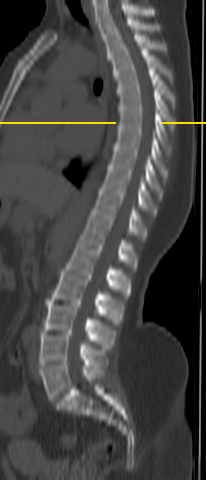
The yellow line on this side view shows where the following axial slice lies.
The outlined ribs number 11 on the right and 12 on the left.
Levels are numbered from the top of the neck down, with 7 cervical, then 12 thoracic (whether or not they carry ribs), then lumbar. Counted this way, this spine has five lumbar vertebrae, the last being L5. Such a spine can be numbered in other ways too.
Level: T7.
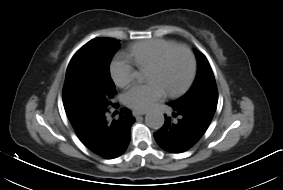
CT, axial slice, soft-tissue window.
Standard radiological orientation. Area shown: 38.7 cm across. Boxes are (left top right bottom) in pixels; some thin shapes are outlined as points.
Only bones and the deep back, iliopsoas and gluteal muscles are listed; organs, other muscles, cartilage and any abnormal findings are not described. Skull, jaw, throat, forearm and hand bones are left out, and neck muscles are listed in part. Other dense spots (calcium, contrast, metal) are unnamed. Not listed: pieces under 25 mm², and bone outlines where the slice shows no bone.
The T7 vertebra is at (133 125 151 145) and (125 148 162 160). Left 4th rib: (198 46 216 77). The left 5th rib is at (217 96 222 112). Left 6th rib at (204 123 215 138). The left 7th rib is at (169 152 190 158). The right 4th rib is at (66 35 93 67). Right 5th rib at (58 100 66 123). Right 6th rib at (72 136 89 154). The right 7th rib is at (104 153 127 163). Sternum: (129 31 151 38). The left scapula is at (209 121 239 146). Right scapula: (36 115 63 139). Left deep back muscles at (146 155 164 165). The right deep back muscles are at (123 156 140 167).